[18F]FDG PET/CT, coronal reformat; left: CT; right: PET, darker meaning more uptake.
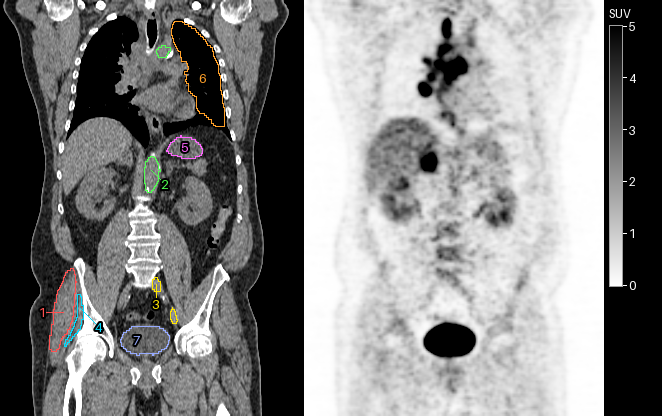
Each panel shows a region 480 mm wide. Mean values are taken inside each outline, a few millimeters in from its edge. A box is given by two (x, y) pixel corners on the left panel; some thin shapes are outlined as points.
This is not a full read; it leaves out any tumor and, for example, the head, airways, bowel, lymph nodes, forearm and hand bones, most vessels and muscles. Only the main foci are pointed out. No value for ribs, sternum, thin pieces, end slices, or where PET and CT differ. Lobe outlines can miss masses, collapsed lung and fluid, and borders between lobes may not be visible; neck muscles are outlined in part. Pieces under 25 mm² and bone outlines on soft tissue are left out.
The plane lies in the middle of the trunk.
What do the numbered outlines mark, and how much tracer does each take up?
1: right gluteus medius, SUVmean 0.9
2: aorta, SUVmean 2.0
3: left iliac or femoral vein, SUVmean 1.3
4: right gluteus minimus, SUVmean 1.0
5: stomach, SUVmean 2.2
6: left upper lobe, SUVmean 0.5
7: urinary bladder, peak above SUV 5, the top of the scale
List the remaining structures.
Left adrenal gland: (166, 161)-(177, 175)
Left kidney: (178, 176)-(212, 224); SUVmean 2.7
Right kidney: (75, 169)-(114, 220); SUVmean 2.8
Liver: (61, 118)-(132, 194); SUVmean 2.6
Left lower lobe: outline (198, 112) (210, 120) (212, 125) (189, 125) (170, 134) (164, 132) (166, 124) (169, 126) (180, 122) (189, 122) (196, 117) and (219, 126)-(229, 138)
Right lower lobe: (68, 90)-(147, 145); SUVmean 0.6
Right middle lobe: (82, 82)-(113, 91)
Right upper lobe: (77, 17)-(137, 89); SUVmean 0.5
Pancreas: (187, 161)-(206, 175); SUVmean 1.4
Myocardium: (176, 97)-(195, 119)
Left atrium: (140, 84)-(174, 111); SUVmean 1.6
Right iliac vein: (117, 279)-(130, 308); SUVmean 1.3
Portal and splenic vein: (185, 163)-(189, 166)
Pulmonary artery: (161, 62)-(176, 74) and (123, 75)-(138, 83); SUVmean 1.7
Left gluteus medius: (220, 283)-(239, 334); SUVmean 0.9
Left gluteus minimus: (211, 294)-(226, 340); SUVmean 0.9
Left iliopsoas: (158, 215)-(212, 323) and (199, 349)-(218, 378); SUVmean 0.8
Right iliopsoas: (84, 210)-(128, 319); SUVmean 0.8
Left ilium and acetabulum: outline (217, 264) (220, 264) (226, 272) (228, 280) (225, 280) (218, 287) (212, 298) (210, 314) (207, 319) (207, 331) (209, 334) (192, 336) (187, 348) (186, 346) (184, 351) (178, 353) (174, 348) (174, 337) (182, 326) (188, 324) (196, 316) (211, 289); SUVmean 1.5
Left pubic bone: (152, 364)-(160, 383); SUVmean 1.8
Right ilium and acetabulum: outline (76, 259) (81, 259) (83, 262) (83, 286) (86, 293) (111, 335) (114, 347) (111, 357) (106, 344) (104, 346) (96, 338) (79, 338) (78, 336) (78, 332) (82, 329) (82, 324) (84, 323) (84, 304) (82, 303) (82, 290) (78, 275) (73, 263); SUVmean 1.6
Right pubic bone: (131, 367)-(140, 383)
Left clavicle: (192, 2)-(199, 10)
Right clavicle: (96, 0)-(103, 8)
Left femur: (187, 335)-(210, 357) and (216, 403)-(229, 415); SUVmean 0.9
Right femur: (62, 335)-(105, 415); SUVmean 1.1
Left humerus: (220, 0)-(250, 23); SUVmean 1.0
Right humerus: (44, 0)-(72, 21); SUVmean 1.2
Right scapula: (78, 0)-(83, 6)
Vertebrae (parts of five levels): (145, 0)-(154, 6) and (132, 204)-(151, 214) and (130, 219)-(155, 239) and (129, 242)-(158, 261) and (129, 266)-(158, 286); SUVmean 2.5
Right ribs: (106, 15)-(116, 20) and (89, 28)-(97, 35) and (80, 45)-(85, 50) and (75, 58)-(80, 65) and (72, 71)-(77, 78) and (71, 84)-(75, 93) and (70, 101)-(73, 110) and (65, 120)-(69, 130) and (59, 142)-(62, 153) and (57, 171)-(60, 179) and (58, 204)-(62, 213)
Left ribs: (184, 19)-(193, 25) and (201, 30)-(207, 36) and (213, 45)-(219, 51) and (219, 60)-(224, 66) and (221, 75)-(224, 81) and (224, 90)-(226, 98) and (225, 107)-(229, 117) and (230, 131)-(234, 140) and (236, 156)-(240, 164) and (238, 186)-(240, 192) and (238, 215)-(240, 222)
Increased uptake in or close to the left kidney lies at (188, 215)-(190, 220) and (197, 212)-(202, 220); highest among them: peak SUV 4.7 in this picture. On PET there is increased uptake at (97, 178)-(103, 186), in or next to the right kidney (peak SUV 4.6 in this picture).
An area of increased uptake lies in the chest, near the midline, next to the right upper lobe and the right lower lobe, covering (114, 17)-(163, 100); peak above SUV 5, the top of the scale. There is a focus of increased uptake in the chest, near the midline, next to the right lower lobe (peak SUV 4.7 in this picture), at (137, 112)-(149, 126).
There is also increased uptake at (115, 152)-(132, 171) (peak above SUV 5, the top of the scale).